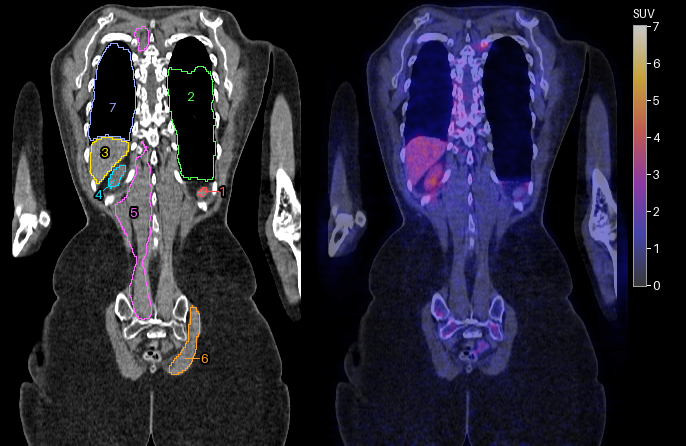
[18F]FDG PET/CT, coronal view; left: CT; right: fused PET/CT.
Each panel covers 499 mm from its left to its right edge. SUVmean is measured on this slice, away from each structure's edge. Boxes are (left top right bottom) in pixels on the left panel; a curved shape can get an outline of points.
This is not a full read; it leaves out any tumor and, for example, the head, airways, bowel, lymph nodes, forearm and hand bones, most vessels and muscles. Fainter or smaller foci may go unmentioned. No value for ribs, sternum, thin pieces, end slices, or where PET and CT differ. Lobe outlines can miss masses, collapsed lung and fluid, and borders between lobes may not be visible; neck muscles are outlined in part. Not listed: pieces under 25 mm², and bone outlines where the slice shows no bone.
The plane lies in the back part of the trunk.
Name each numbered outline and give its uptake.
1: spleen
2: left lower lobe, SUVmean 0.5
3: liver, SUVmean 2.8
4: right kidney
5: right deep back muscles, SUVmean 1.1
6: left gluteus maximus, SUVmean 0.7
7: right lower lobe, SUVmean 0.9
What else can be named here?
Left upper lobe: (169 37 210 72); SUVmean 0.3
Right upper lobe: (115 41 128 48)
Left deep back muscles: (157 139 189 319) and (155 26 170 50); SUVmean 1.0
Right gluteus maximus: outline 110,304 111,312 121,326 121,334 126,348 140,365 140,374 135,378 126,376 116,363 115,347 108,334 106,319 106,309; SUVmean 0.7
Left ilium: (172 294 187 321); SUVmean 1.2
Right ilium: (115 292 132 319); SUVmean 1.6
Sacrum: (124 317 165 338) and (169 320 185 340); SUVmean 1.5
Left humerus: (272 167 300 235); SUVmean 1.0
Right humerus: (33 212 48 228) and (16 204 20 218)
Left scapula: outline 200,11 202,11 207,21 215,21 217,17 221,21 215,28 215,35 224,49 227,69 226,78 230,79 231,82 231,91 228,96 229,92 224,87 226,74 224,56 214,40 212,28 200,20; SUVmean 1.1
Right scapula: outline 108,15 112,15 111,20 102,26 100,36 94,36 87,47 86,66 84,74 81,75 80,85 77,87 77,75 82,72 85,66 85,49 91,40 91,34 99,25 99,19
Vertebrae (parts of 13 levels): (150 21 154 27) and (150 34 153 42) and (131 39 135 46) and (165 39 170 46) and (143 45 157 55) and (134 56 149 70) and (152 56 167 70) and (140 69 146 81) and (155 69 162 81) and (140 88 145 100) and (157 88 162 100) and (139 103 150 126) and (152 105 166 125) and (135 129 157 145) and (161 129 170 136) and (136 146 140 153) and (151 150 156 164) and (152 174 154 183) and (152 193 155 203) and (152 216 157 229) and (154 238 156 246); SUVmean 1.8
Right ribs: (101 34 131 42) and (132 54 137 63) and (92 56 99 66) and (134 69 139 80) and (88 79 93 91) and (136 84 140 96) and (86 103 90 115) and (136 103 139 113) and (132 122 137 134) and (84 124 87 136) and (131 142 135 149) and (84 148 88 160) and (127 171 133 181) and (91 180 95 190) and (105 197 112 203)
Left ribs: (169 34 185 42) and (195 36 211 48) and (165 52 170 61) and (210 54 215 66) and (161 67 166 78) and (212 73 218 83) and (162 84 167 96) and (214 90 217 102) and (163 101 168 113) and (216 112 218 128) and (168 122 173 134) and (172 142 176 149) and (216 144 220 156) and (174 171 180 181) and (213 182 215 194) and (199 202 205 209)